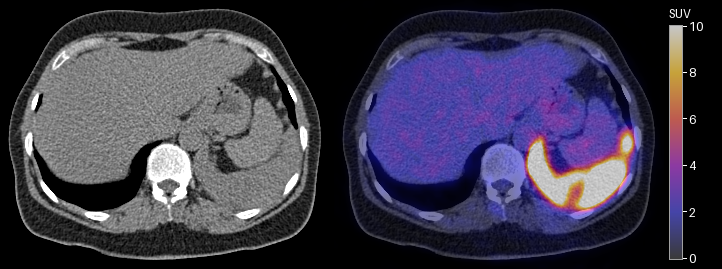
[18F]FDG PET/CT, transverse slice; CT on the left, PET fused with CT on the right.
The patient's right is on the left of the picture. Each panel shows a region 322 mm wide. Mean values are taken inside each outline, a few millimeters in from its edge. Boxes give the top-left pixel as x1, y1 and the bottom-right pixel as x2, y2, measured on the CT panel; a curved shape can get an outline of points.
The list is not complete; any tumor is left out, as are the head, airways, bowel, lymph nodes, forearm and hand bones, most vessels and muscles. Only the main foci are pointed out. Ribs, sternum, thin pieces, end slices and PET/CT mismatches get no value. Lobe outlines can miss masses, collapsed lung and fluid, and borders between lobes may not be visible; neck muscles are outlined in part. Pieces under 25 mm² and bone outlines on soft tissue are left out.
Level of the lung bases and upper abdomen.
Anatomy and uptake:
Liver: x1=34 y1=40 x2=252 y2=182; SUVmean 2.3
Left lower lobe: outline 273,70 280,77 292,99 297,126 294,126 288,116 284,96 278,84 278,77
Right lower lobe: outline 156,142 146,156 144,173 135,193 127,201 107,209 85,209 57,196 45,182 34,155 38,154 47,172 57,180 73,185 103,185 126,179 137,153 145,145; SUVmean 0.5
Spleen: x1=225 y1=97 x2=281 y2=166; SUVmean 2.8
Stomach: x1=193 y1=80 x2=250 y2=136; SUVmean 2.8; in or next to it: peak SUV 7.4 in this picture
Aorta: x1=179 y1=128 x2=203 y2=150; SUVmean 2.2
Inferior vena cava: x1=151 y1=127 x2=158 y2=132
Left deep back muscles: x1=176 y1=202 x2=230 y2=230; SUVmean 1.2
Right deep back muscles: x1=111 y1=199 x2=164 y2=229; SUVmean 0.9
Vertebrae (parts of two levels): x1=150 y1=143 x2=189 y2=193 and x1=153 y1=183 x2=163 y2=193 and x1=154 y1=196 x2=166 y2=202 and x1=171 y1=196 x2=184 y2=202
Right ribs: x1=53 y1=54 x2=65 y2=69 and x1=31 y1=96 x2=36 y2=109 and x1=25 y1=133 x2=32 y2=155 and x1=40 y1=182 x2=56 y2=201 and x1=85 y1=213 x2=109 y2=219
Left ribs: x1=262 y1=53 x2=272 y2=62 and x1=288 y1=85 x2=297 y2=101 and x1=301 y1=127 x2=306 y2=149 and x1=284 y1=174 x2=297 y2=193 and x1=236 y1=210 x2=257 y2=218
There is also increased uptake at x1=191 y1=127 x2=300 y2=211 (peak above SUV 10, the top of the scale).